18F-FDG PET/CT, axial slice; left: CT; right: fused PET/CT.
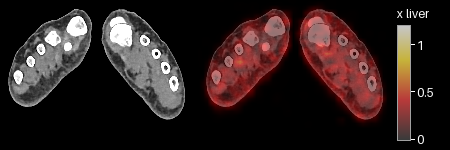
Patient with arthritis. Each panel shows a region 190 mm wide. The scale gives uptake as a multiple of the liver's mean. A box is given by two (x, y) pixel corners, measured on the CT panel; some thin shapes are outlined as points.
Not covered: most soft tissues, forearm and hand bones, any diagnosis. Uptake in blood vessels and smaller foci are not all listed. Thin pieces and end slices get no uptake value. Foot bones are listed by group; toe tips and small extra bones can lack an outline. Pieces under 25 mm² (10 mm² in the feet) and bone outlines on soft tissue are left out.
The slice passes through the ankles or feet.
The left metatarsals are at (111, 21)-(132, 45) and outline (153, 47) (158, 49) (162, 59) (170, 66) (171, 73) (178, 80) (176, 91) (171, 88) (169, 77) (162, 70) (160, 61) (154, 57) (151, 51) and (139, 34)-(150, 45), about 0.2 x liver. Right metatarsals: (36, 29)-(61, 54) and (63, 28)-(84, 50) and (14, 69)-(22, 83) and (27, 55)-(35, 66). Left toe bones: (111, 14)-(124, 23). Right toe bones: (68, 15)-(87, 31).